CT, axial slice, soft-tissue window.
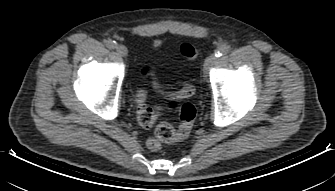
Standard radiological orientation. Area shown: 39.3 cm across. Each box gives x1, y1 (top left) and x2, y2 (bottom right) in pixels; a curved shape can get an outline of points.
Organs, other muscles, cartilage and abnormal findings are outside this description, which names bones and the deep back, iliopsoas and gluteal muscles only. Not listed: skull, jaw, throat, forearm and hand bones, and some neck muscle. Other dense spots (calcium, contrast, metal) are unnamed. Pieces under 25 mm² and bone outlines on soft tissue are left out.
The slice passes through the pelvis.
[{"structure": "left ilium and acetabulum", "location": "x1=210 y1=67 x2=255 y2=126"}, {"structure": "right ilium and acetabulum", "location": "x1=74 y1=58 x2=123 y2=119"}, {"structure": "sacrum", "location": "x1=149 y1=160 x2=177 y2=174 and x1=180 y1=158 x2=190 y2=166 and x1=133 y1=154 x2=146 y2=162"}, {"structure": "left gluteus maximus", "location": "outline 294,120 297,124 294,133 277,144 248,151 206,168 197,164 206,153 236,138"}, {"structure": "right gluteus maximus", "location": "outline 40,120 87,130 120,148 132,164 123,165 81,147 51,141 41,132 38,125"}, {"structure": "left gluteus medius", "location": "x1=265 y1=73 x2=300 y2=124"}, {"structure": "right gluteus medius", "location": "x1=33 y1=67 x2=63 y2=122"}, {"structure": "left gluteus minimus", "location": "x1=248 y1=68 x2=278 y2=119"}, {"structure": "right gluteus minimus", "location": "x1=58 y1=69 x2=88 y2=113"}, {"structure": "left iliopsoas", "location": "x1=218 y1=46 x2=259 y2=67"}, {"structure": "right iliopsoas", "location": "x1=76 y1=38 x2=116 y2=62"}]